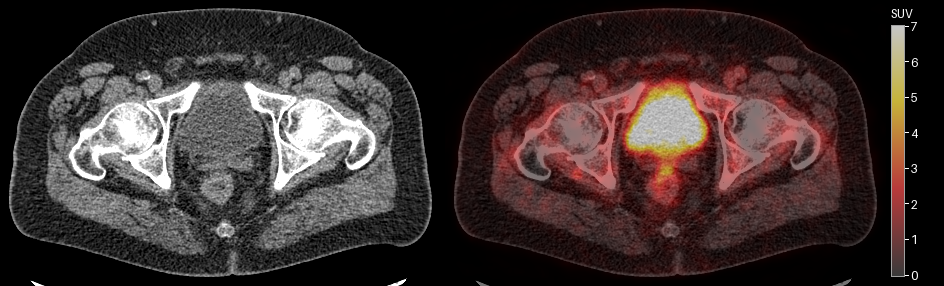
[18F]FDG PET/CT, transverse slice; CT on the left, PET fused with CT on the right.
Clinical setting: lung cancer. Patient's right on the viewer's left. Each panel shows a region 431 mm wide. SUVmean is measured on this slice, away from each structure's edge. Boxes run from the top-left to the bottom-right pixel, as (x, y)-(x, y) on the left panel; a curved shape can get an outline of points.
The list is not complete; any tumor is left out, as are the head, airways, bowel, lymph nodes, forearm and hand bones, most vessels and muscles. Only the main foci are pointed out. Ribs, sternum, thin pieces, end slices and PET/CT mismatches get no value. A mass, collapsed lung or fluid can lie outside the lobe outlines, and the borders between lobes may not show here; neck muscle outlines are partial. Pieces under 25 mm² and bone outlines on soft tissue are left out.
The slice passes through the pelvis.
The urinary bladder is at (178, 80)-(263, 155), peak over SUV 7, where the scale ends. Left femoral artery: (290, 66)-(299, 78). Right femoral artery at (136, 71)-(149, 81). The left femoral vein is at (279, 71)-(292, 87). The right femoral vein is at (148, 74)-(161, 90). The left gluteus maximus is at (259, 160)-(392, 248), SUVmean about 0.5. Right gluteus maximus, (53, 175)-(199, 253), SUVmean about 0.6. Left iliopsoas (302, 71)-(339, 101): SUVmean about 0.7. Right iliopsoas (103, 77)-(136, 99): SUVmean about 0.6. Left hip bone around the acetabulum outline (245, 82) (262, 91) (295, 97) (293, 107) (282, 112) (279, 130) (285, 137) (285, 131) (297, 145) (322, 152) (318, 161) (297, 171) (279, 190) (274, 188) (279, 154) (273, 120) (251, 105) (242, 88): SUVmean about 1.6. Right acetabulum, superior pubic ramus and ischium outline (193, 82) (201, 83) (201, 87) (192, 104) (176, 114) (169, 125) (165, 170) (170, 184) (163, 190) (123, 157) (147, 148) (160, 138) (162, 123) (152, 110) (149, 111) (151, 114) (146, 110) (146, 102) (175, 94): SUVmean about 1.4. Coccyx or lowest sacrum at (217, 223)-(233, 236). The left femur is at (285, 98)-(374, 168), SUVmean about 0.8. The right femur is at (69, 102)-(157, 179), SUVmean about 0.8.
Further areas of uptake in the abdomen or pelvis: (216, 167)-(226, 173); peak SUV 4.7 in this picture.